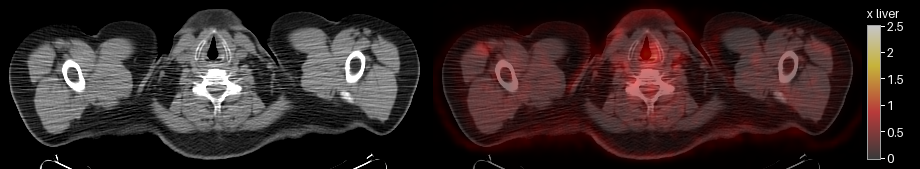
FDG PET/CT, axial view; CT on the left, PET fused with CT on the right.
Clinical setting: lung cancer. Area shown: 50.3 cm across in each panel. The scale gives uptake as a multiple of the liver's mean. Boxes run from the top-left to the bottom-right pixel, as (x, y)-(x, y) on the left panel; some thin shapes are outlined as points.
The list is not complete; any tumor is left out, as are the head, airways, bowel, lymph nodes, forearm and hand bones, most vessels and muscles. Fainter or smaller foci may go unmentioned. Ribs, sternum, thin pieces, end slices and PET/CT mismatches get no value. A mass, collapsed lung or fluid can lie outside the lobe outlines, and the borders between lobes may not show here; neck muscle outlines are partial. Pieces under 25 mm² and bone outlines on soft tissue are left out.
Middle of the neck.
| Structure | Location | Uptake |
|---|---|---|
| left deep back muscles (part) | (224, 103)-(245, 122) | mean uptake 0.3 times the liver's |
| right deep back muscles (part) | (185, 103)-(207, 122) | mean uptake 0.3 times the liver's |
| left humerus | (345, 50)-(364, 82) | mean uptake 0.3 times the liver's |
| right humerus | (62, 60)-(84, 91) | mean uptake 0.3 times the liver's |
| left scapula | (343, 92)-(349, 97) | - |
| cervical vertebra | outline (209, 70) (224, 71) (229, 75) (227, 79) (231, 83) (239, 79) (235, 83) (240, 88) (239, 93) (226, 95) (215, 114) (212, 101) (193, 91) (193, 83) (200, 84) (203, 81) (201, 76) (206, 75) | - |